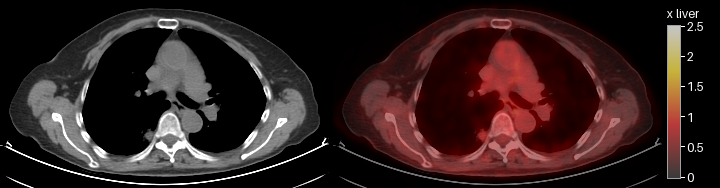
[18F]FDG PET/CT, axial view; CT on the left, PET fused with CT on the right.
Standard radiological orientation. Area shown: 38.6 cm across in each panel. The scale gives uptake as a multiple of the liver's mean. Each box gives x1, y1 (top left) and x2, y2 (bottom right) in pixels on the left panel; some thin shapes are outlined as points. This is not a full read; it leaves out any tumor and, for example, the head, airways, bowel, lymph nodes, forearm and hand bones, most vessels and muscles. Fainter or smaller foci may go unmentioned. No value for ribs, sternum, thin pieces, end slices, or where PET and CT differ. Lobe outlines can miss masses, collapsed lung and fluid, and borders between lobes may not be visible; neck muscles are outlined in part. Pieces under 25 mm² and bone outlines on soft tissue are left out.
The slice passes through the chest.
| Structure | Location | Uptake |
|---|---|---|
| lower lobe of the left lung | x1=190 y1=111 x2=253 y2=152 | about 0.3 x liver |
| lower lobe of the right lung | x1=90 y1=101 x2=168 y2=155 | about 0.3 x liver |
| upper lobe of the left lung | x1=178 y1=29 x2=264 y2=127 | about 0.2 x liver |
| upper lobe of the right lung | x1=82 y1=28 x2=170 y2=133 | about 0.2 x liver |
| aorta | x1=159 y1=41 x2=186 y2=69 and x1=181 y1=110 x2=202 y2=133 | about 0.8 x liver |
| pulmonary artery | x1=181 y1=65 x2=204 y2=102 and x1=162 y1=76 x2=179 y2=86 and x1=207 y1=108 x2=215 y2=117 | about 0.8 x liver |
| left paraspinal muscles | x1=175 y1=152 x2=196 y2=165 | - |
| right paraspinal muscles | x1=146 y1=151 x2=167 y2=163 | - |
| left scapula | x1=242 y1=118 x2=286 y2=158 | - |
| right scapula | outline 53,113 57,113 61,116 67,137 79,149 88,154 97,163 97,166 90,165 89,158 66,138 61,124 53,119 | - |
| sternum | x1=158 y1=19 x2=178 y2=28 | - |
| vertebrae (parts of two levels) | x1=157 y1=113 x2=181 y2=136 and x1=157 y1=142 x2=165 y2=146 and x1=173 y1=142 x2=181 y2=147 and x1=156 y1=144 x2=183 y2=158 | about 0.8 x liver |
| right ribs | x1=81 y1=82 x2=87 y2=101 and x1=76 y1=112 x2=82 y2=126 and x1=82 y1=132 x2=89 y2=141 and x1=128 y1=136 x2=157 y2=161 and x1=94 y1=147 x2=106 y2=157 | - |
| left ribs | x1=251 y1=64 x2=261 y2=77 and x1=264 y1=87 x2=270 y2=99 and x1=261 y1=110 x2=268 y2=121 and x1=243 y1=130 x2=257 y2=148 and x1=183 y1=137 x2=217 y2=160 | - |